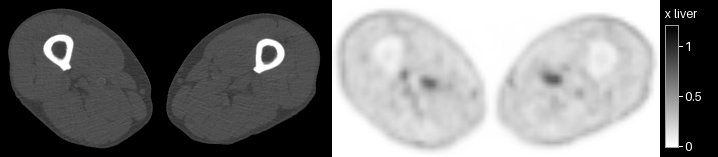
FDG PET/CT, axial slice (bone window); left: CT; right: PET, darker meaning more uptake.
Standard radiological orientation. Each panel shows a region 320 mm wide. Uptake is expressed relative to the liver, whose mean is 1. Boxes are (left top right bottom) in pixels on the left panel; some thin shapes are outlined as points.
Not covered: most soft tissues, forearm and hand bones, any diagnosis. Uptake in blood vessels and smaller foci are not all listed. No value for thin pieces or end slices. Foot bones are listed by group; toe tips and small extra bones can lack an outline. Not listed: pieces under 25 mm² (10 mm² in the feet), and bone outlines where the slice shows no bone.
Thigh level.
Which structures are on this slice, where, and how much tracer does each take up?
Outlined structures:
- Left femur: (253 37 285 73); about 0.1 x liver
- Right femur: (42 33 73 71); about 0.1 x liver